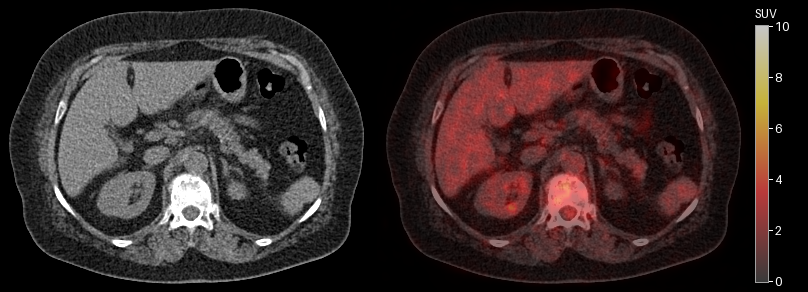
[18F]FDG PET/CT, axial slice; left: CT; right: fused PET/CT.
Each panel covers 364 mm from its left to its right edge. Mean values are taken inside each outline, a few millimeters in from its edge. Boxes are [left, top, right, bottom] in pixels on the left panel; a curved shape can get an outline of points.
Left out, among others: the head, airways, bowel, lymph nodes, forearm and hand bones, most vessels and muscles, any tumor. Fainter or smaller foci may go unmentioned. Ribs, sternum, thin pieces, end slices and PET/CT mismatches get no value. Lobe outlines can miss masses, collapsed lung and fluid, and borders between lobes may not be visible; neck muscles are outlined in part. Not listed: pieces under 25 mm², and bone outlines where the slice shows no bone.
Abdomen.
Anatomy and uptake:
- Left adrenal gland: [220, 158, 236, 177]
- Right adrenal gland: [142, 166, 151, 169]
- Left kidney: [228, 181, 245, 198]
- Right kidney: [97, 172, 154, 218]; SUVmean 2.2
- Liver: [58, 59, 218, 197]; SUVmean 2.3
- Pancreas: outline 195,110 216,110 219,117 230,124 245,152 256,150 268,161 270,169 265,183 255,177 253,168 226,148 218,135 207,126 189,120 189,113; SUVmean 1.5
- Spleen: [279, 176, 319, 215]; SUVmean 1.8
- Stomach: [192, 56, 247, 103]; SUVmean 0.9
- Aorta: [183, 152, 207, 174]; SUVmean 2.0
- Inferior vena cava: [143, 146, 168, 165]; SUVmean 1.3
- Portal and splenic vein: [143, 130, 162, 140] and [222, 146, 230, 154]
- Left deep back muscles: [197, 227, 251, 260]; SUVmean 0.9
- Right deep back muscles: [132, 229, 185, 262]; SUVmean 0.9
- Vertebra: [169, 175, 212, 230]; SUVmean 3.3
- Right ribs: [55, 101, 64, 123] and [55, 187, 74, 215] and [161, 210, 170, 222] and [112, 241, 131, 246]
- Left ribs: [320, 109, 325, 131] and [299, 199, 319, 222] and [212, 206, 217, 217] and [255, 239, 270, 245]
On PET there is increased uptake at [131, 205, 137, 209], in or next to the right kidney (peak SUV 4.7 in this picture).